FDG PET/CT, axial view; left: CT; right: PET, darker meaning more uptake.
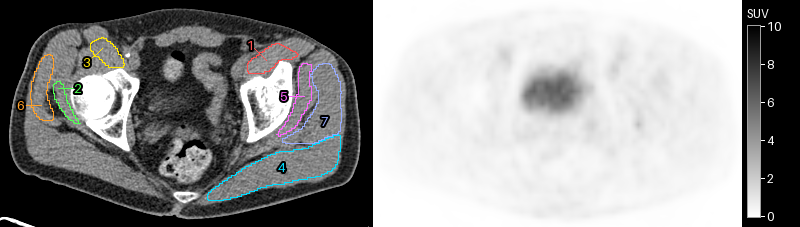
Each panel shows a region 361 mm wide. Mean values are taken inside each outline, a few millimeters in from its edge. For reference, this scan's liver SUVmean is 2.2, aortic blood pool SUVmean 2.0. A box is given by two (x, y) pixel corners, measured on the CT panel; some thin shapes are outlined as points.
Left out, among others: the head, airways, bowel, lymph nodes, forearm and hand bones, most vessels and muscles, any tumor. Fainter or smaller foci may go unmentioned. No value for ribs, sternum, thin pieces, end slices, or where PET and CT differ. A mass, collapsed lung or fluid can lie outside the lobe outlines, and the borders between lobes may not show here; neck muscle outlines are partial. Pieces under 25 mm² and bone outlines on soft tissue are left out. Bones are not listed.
Pelvis.
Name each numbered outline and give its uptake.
1: left iliopsoas, SUVmean about 0.7
2: right gluteus minimus
3: right iliopsoas, SUVmean about 0.6
4: left gluteus maximus, SUVmean about 0.5
5: left gluteus minimus, SUVmean about 0.6
6: right gluteus medius, SUVmean about 0.6
7: left gluteus medius, SUVmean about 0.6
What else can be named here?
Left external iliac artery: (239, 54)-(249, 63)
Right external iliac or femoral artery: (122, 48)-(130, 56)
Left external iliac or femoral vein: (231, 60)-(243, 79)
Right external iliac or femoral vein: (128, 52)-(140, 68)
Right gluteus maximus: outline (31, 117) (121, 161) (154, 181) (158, 193) (142, 193) (95, 174) (38, 159) (31, 153) (27, 142); SUVmean about 0.5
There is also increased uptake at (151, 74)-(206, 110) (peak SUV 6.4 in this picture).